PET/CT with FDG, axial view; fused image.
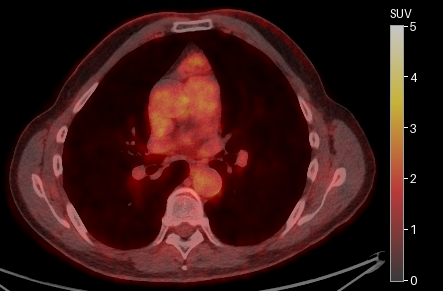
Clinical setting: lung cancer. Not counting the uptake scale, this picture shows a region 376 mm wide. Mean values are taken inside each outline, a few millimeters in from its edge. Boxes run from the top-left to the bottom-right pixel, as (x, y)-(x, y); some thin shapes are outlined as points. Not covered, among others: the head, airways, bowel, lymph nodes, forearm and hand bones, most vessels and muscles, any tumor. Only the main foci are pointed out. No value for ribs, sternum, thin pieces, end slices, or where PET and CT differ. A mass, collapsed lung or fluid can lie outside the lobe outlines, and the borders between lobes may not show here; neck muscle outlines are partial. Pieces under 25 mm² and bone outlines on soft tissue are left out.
Chest.
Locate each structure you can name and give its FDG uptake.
Outlined structures:
Left lower lobe: (205, 134)-(310, 245); SUVmean about 0.5
Right lower lobe: (64, 160)-(188, 248); SUVmean about 0.5
Right middle lobe: (63, 85)-(150, 181); SUVmean about 0.5
Left upper lobe: (192, 31)-(307, 151); SUVmean about 0.4
Right upper lobe: (100, 32)-(190, 97); SUVmean about 0.3
Aorta: (151, 80)-(185, 116) and (192, 166)-(222, 196); SUVmean about 2.1
Pulmonary artery: (185, 77)-(219, 122) and (238, 154)-(247, 165); SUVmean about 2.2
Left deep back muscles: (189, 245)-(230, 265); SUVmean about 0.8
Right deep back muscles: (146, 246)-(179, 267); SUVmean about 1.0
Left scapula: outline (339, 168) (343, 168) (345, 171) (343, 181) (329, 189) (320, 208) (308, 220) (298, 223) (300, 218) (311, 214) (320, 206) (335, 171)
Right scapula: (32, 175)-(69, 227)
Sternum: (173, 19)-(211, 31)
Vertebrae (parts of two levels): (165, 197)-(203, 226) and (192, 232)-(200, 238) and (166, 237)-(202, 257)
Right ribs: (73, 85)-(95, 113) and (57, 128)-(66, 142) and (53, 156)-(61, 177) and (68, 205)-(91, 244) and (152, 219)-(167, 245)
Left ribs: (299, 99)-(311, 122) and (309, 134)-(318, 148) and (307, 161)-(317, 181) and (282, 202)-(303, 235) and (202, 219)-(220, 245)